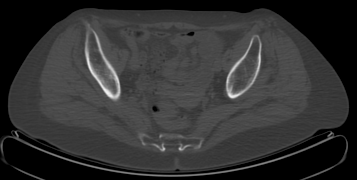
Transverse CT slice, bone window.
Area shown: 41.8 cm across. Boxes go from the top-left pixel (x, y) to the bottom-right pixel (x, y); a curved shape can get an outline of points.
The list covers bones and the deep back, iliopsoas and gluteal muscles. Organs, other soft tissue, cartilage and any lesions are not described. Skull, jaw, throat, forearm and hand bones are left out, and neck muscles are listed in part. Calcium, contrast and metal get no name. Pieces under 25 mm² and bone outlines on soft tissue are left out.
Pelvis.
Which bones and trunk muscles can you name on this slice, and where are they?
| Structure | Location |
|---|---|
| left iliac bone | (226, 35) to (261, 98) |
| right iliac bone | (84, 22) to (120, 101) |
| sacrum | (138, 133) to (203, 151) |
| left gluteus maximus | outline (302, 94) (305, 97) (304, 106) (296, 115) (247, 129) (215, 146) (207, 145) (215, 131) (234, 117) |
| right gluteus maximus | outline (46, 87) (102, 112) (133, 133) (138, 144) (129, 145) (107, 133) (54, 119) (45, 112) (42, 105) (42, 94) |
| left gluteus medius | (244, 38) to (305, 107) |
| right gluteus medius | (43, 34) to (100, 103) |
| left gluteus minimus | outline (268, 38) (275, 41) (273, 72) (258, 90) (249, 94) (264, 66) (264, 44) |
| right gluteus minimus | outline (76, 30) (81, 34) (84, 62) (100, 92) (86, 80) (73, 59) (72, 36) |
| left iliopsoas muscle | outline (254, 26) (257, 26) (258, 30) (250, 38) (244, 51) (229, 67) (224, 67) (222, 55) |
| right iliopsoas muscle | outline (95, 27) (99, 28) (117, 49) (126, 53) (126, 60) (119, 70) (105, 55) |